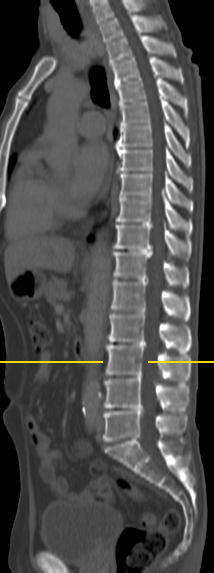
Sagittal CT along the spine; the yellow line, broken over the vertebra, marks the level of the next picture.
Level: L3.
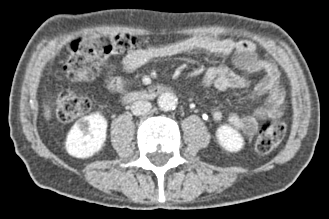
Transverse CT slice, soft-tissue window.
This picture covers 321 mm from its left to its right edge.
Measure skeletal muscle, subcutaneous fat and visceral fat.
Visceral fat: 126 cm²
Skeletal muscle: 109 cm², mean density 36 HU
Subcutaneous fat: 97 cm²